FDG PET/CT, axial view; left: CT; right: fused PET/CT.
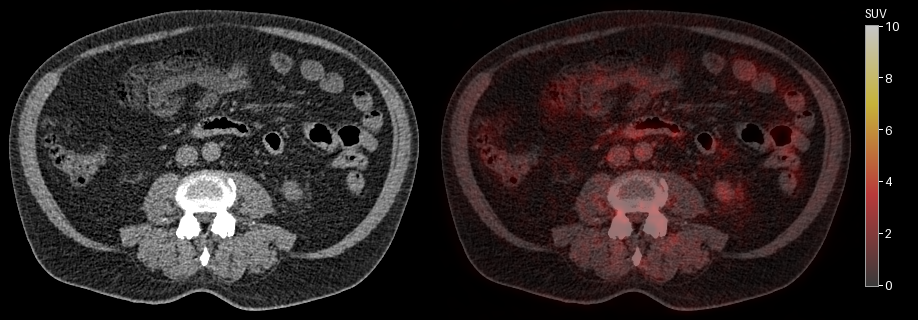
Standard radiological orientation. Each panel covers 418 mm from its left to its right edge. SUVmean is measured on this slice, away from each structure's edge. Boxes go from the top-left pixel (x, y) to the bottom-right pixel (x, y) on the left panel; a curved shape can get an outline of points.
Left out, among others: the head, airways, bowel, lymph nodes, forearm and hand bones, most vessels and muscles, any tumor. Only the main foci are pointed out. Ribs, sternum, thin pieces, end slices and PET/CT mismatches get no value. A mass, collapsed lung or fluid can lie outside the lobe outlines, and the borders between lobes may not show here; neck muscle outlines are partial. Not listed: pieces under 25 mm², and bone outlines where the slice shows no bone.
The slice passes through the abdomen.
Left kidney at (283, 182) to (302, 199). Aorta (201, 142) to (220, 161): SUVmean about 1.8. Inferior vena cava, (175, 145) to (197, 165), SUVmean about 1.6. Left deep back muscles (212, 229) to (273, 278): SUVmean about 1.0. Right deep back muscles, (140, 231) to (199, 276), SUVmean about 0.9. The left psoas is at (235, 174) to (269, 216), SUVmean about 0.8. The right psoas is at (143, 174) to (177, 218), SUVmean about 1.0. Vertebrae (parts of two levels) (177, 180) to (236, 238) and (186, 223) to (199, 238) and (212, 223) to (225, 236) and (201, 249) to (208, 264): SUVmean about 1.3.